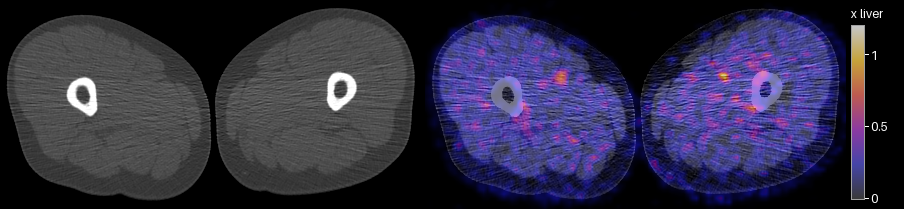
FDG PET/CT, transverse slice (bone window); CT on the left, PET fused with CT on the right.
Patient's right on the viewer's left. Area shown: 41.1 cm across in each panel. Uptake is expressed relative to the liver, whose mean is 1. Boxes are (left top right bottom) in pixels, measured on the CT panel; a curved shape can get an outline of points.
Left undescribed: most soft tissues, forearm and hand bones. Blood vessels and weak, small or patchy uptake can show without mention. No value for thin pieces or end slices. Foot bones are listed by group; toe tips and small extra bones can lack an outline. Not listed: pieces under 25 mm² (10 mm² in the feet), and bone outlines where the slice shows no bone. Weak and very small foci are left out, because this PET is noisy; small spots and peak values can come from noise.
Thigh level.
Left femur, (326 71 357 111), about 0.3 x liver. Right femur (66 76 98 116): about 0.1 x liver.